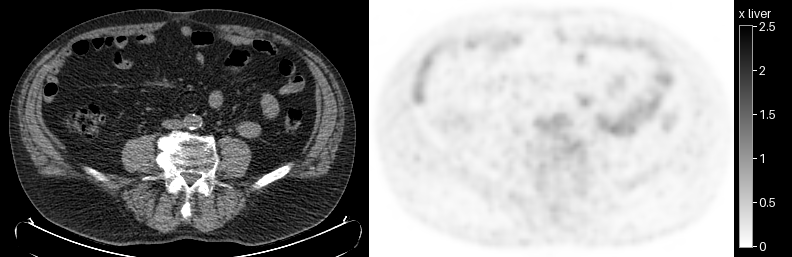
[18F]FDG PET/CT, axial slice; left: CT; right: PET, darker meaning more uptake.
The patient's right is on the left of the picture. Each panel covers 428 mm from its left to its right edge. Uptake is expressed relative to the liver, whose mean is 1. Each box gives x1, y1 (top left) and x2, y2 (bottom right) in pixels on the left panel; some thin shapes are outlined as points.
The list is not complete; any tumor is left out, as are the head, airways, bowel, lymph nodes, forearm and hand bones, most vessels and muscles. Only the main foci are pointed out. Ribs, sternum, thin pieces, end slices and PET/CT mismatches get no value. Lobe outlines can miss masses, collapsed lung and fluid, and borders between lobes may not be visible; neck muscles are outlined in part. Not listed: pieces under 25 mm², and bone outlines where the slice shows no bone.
Level of the iliac crests.
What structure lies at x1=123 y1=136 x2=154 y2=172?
Right psoas, mean uptake 0.2 times the liver's.
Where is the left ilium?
Outline 288,165 290,165 288,171 279,178 262,186 254,186 266,175.
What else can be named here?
Left psoas: x1=220 y1=138 x2=248 y2=176; mean uptake 0.2 times the liver's
Right ilium: x1=86 y1=169 x2=104 y2=179
Left deep back muscles: x1=194 y1=189 x2=245 y2=229; mean uptake 0.2 times the liver's
Aorta: x1=187 y1=116 x2=199 y2=127
Right deep back muscles: x1=126 y1=187 x2=180 y2=229; mean uptake 0.2 times the liver's
Vertebrae (parts of two levels): x1=144 y1=132 x2=226 y2=198 and x1=172 y1=183 x2=180 y2=192 and x1=199 y1=187 x2=205 y2=193 and x1=184 y1=202 x2=188 y2=207 and x1=181 y1=207 x2=190 y2=216; mean uptake 0.5 times the liver's
Inferior vena cava: x1=163 y1=119 x2=181 y2=128